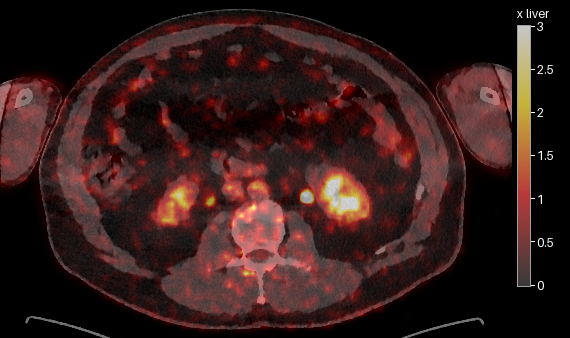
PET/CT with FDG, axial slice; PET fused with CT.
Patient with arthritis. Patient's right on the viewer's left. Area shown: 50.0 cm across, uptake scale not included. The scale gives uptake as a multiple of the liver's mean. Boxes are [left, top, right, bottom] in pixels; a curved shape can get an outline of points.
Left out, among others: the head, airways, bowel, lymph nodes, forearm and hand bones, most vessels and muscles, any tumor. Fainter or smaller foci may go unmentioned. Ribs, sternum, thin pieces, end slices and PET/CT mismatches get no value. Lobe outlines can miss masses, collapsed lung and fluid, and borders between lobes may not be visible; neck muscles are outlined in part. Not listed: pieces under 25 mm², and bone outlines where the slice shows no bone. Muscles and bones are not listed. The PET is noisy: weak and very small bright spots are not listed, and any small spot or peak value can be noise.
The slice passes through the abdomen.
Structures:
Left kidney: [307, 164, 369, 218]; mean uptake 2.0 times the liver's
Right kidney: [158, 178, 197, 222]; mean uptake 1.6 times the liver's
Aorta: [247, 180, 268, 202]; mean uptake 1.1 times the liver's
Inferior vena cava: [221, 181, 243, 197]; mean uptake 1.2 times the liver's
Increased uptake in or close to the left kidney lies at [300, 190, 313, 202] and [323, 176, 359, 213]; highest among them: peak above 3 times the liver's mean, the top of the scale. Increased uptake in or close to the right kidney lies at [172, 190, 185, 205]; peak uptake 2.8 times the liver's mean.
There is also increased uptake at [207, 198, 213, 204] (peak uptake 2.5 times the liver's mean).